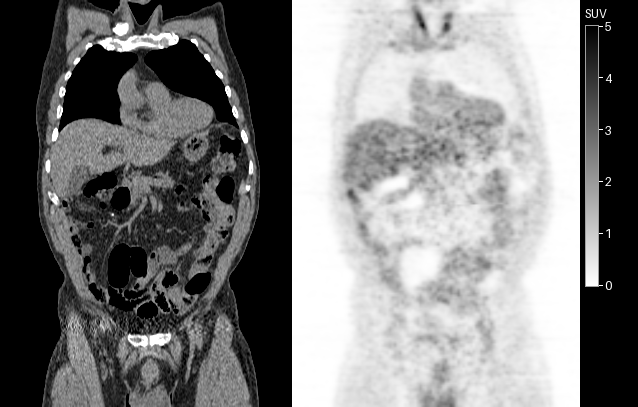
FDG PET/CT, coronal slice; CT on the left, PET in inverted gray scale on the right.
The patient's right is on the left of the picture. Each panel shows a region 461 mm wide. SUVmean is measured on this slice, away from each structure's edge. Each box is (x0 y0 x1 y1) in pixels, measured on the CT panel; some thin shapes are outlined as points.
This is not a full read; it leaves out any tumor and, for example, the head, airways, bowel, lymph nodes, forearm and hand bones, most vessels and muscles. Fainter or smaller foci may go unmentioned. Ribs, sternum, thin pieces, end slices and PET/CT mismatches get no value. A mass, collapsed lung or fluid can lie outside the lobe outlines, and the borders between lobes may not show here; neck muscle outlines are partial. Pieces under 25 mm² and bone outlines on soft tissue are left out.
The plane lies in the front part of the trunk.
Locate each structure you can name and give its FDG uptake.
| Structure | Location | Uptake |
|---|---|---|
| gallbladder | (65 165 88 196) | mean SUV 2.3 |
| liver | (51 120 174 196) | mean SUV 2.2 |
| lower lobe of the left lung | (216 111 224 121) | - |
| middle lobe of the right lung | (59 94 119 128) | mean SUV 0.4 |
| upper lobe of the left lung | (145 41 236 125) | mean SUV 0.3 |
| upper lobe of the right lung | (65 45 136 98) | mean SUV 0.4 |
| pancreas | (128 174 174 205) | mean SUV 1.2 |
| stomach with its contents | (182 135 207 162) | mean SUV 1.7 |
| heart muscle | (165 96 212 130) | mean SUV 1.8 |
| right atrium | (118 105 140 128) | mean SUV 1.7 |
| left ventricle | (176 101 207 125) | mean SUV 1.9 |
| right ventricle | (141 92 188 138) | mean SUV 1.7 |
| aorta | (117 73 142 108) | mean SUV 1.6 |
| left femoral artery | (195 323 202 346) | - |
| left femoral vein | (189 328 193 342) | - |
| portal or splenic vein | (108 141 119 145) and (145 184 148 188) | - |
| pulmonary artery | (143 83 166 97) | mean SUV 1.6 |
| left pubic bone near the pubic tubercle | (149 334 170 344) | - |
| right pubic bone near the pubic tubercle | (128 334 146 346) | mean SUV 1.6 |
| right clavicle | (114 23 127 37) | mean SUV 1.4 |
| sternum | (123 34 158 50) | - |
| right ribs | (99 38 111 50) and (85 43 91 50) and (74 58 79 65) and (65 71 70 80) and (60 88 64 97) and (57 107 62 117) and (52 129 56 140) and (46 159 48 172) and (48 191 56 202) | - |
| left ribs | (166 34 177 44) and (190 39 196 46) and (204 54 208 61) and (215 71 222 78) and (225 86 229 97) and (232 107 236 117) and (241 131 246 142) and (249 161 252 173) | - |
There is a focus of increased uptake in the lower neck or upper chest, right of the midline, next to the right clavicle (SUV up to 4.6 here), at (124 13 133 29). Focal uptake in the lower neck or upper chest, left of the midline, at (151 23 156 31): SUV up to 3.9 here.